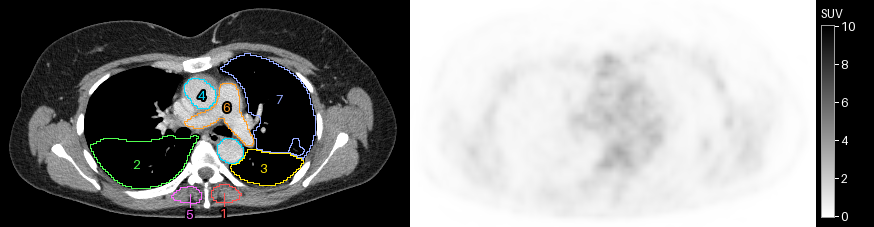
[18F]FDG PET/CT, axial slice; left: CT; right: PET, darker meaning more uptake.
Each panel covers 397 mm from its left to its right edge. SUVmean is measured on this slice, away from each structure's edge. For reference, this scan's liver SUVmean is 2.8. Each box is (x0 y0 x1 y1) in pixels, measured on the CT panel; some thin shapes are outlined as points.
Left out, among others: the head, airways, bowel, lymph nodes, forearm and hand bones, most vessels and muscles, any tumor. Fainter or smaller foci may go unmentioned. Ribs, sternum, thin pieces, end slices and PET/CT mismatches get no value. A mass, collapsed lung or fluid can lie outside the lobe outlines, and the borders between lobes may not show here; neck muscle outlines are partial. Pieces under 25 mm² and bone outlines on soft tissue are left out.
Thoracic level.
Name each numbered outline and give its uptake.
1: left deep back muscles, SUVmean 0.6
2: right lower lobe, SUVmean 0.5, well below the liver
3: left lower lobe, SUVmean 0.6, well below the liver
4: aorta, SUVmean 1.7, below the liver
5: right deep back muscles, SUVmean 0.8
6: pulmonary artery, SUVmean 2.0, below the liver
7: left upper lobe, SUVmean 0.5, well below the liver
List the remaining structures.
Right upper lobe: (85 67 178 145); SUVmean 0.5, well below the liver
Left scapula: (303 133 347 185)
Right scapula: (52 144 98 187)
Sternum: (182 57 212 71)
Vertebrae (parts of two levels): (188 144 209 182) and (210 149 219 163) and (210 167 221 182) and (204 189 209 208)
Right ribs: (90 75 109 94) and (77 115 82 134) and (85 150 96 171) and outline 188,164 190,171 187,176 169,192 150,197 134,197 128,192 158,189 174,180
Left ribs: (297 73 312 91) and (317 115 321 138) and (291 163 307 183) and (220 164 247 188)